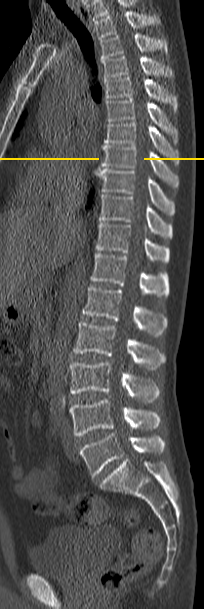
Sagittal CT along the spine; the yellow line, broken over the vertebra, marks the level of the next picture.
The line runs through the body of T8.
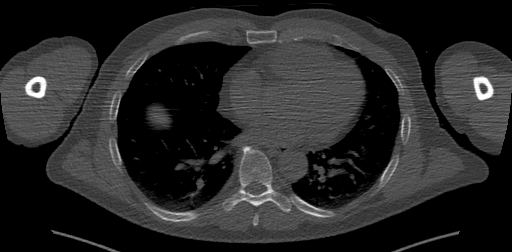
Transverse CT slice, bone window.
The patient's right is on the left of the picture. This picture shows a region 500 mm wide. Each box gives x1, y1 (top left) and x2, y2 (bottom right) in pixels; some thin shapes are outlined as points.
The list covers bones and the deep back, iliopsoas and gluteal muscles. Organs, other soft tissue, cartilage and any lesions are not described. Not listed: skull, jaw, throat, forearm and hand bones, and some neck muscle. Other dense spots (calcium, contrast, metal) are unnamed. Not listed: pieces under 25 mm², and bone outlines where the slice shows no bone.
Labeled structures:
- Part of T7: x1=254 y1=215 x2=257 y2=225
- T8: x1=223 y1=147 x2=290 y2=211
- Left rib 5: x1=385 y1=69 x2=402 y2=91
- Left rib 6: x1=401 y1=115 x2=410 y2=143
- Left rib 7: x1=377 y1=156 x2=397 y2=191
- Left rib 8: outline 291,195 317,209 327,210 333,215 320,217 301,211 291,203 288,198
- Right rib 5: x1=126 y1=55 x2=146 y2=75
- Right rib 6: x1=109 y1=92 x2=120 y2=118
- Right rib 7: x1=109 y1=138 x2=120 y2=168
- Right rib 8: outline 144,202 166,212 199,212 199,214 190,220 166,220 147,208
- Sternum: x1=246 y1=30 x2=276 y2=43
- Left humerus: x1=472 y1=76 x2=493 y2=100
- Right humerus: x1=24 y1=76 x2=47 y2=98
- Left paraspinal muscles: x1=261 y1=204 x2=303 y2=228
- Right paraspinal muscles: x1=209 y1=204 x2=251 y2=226